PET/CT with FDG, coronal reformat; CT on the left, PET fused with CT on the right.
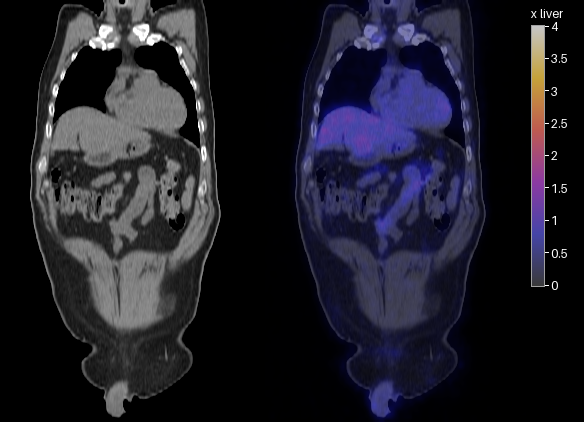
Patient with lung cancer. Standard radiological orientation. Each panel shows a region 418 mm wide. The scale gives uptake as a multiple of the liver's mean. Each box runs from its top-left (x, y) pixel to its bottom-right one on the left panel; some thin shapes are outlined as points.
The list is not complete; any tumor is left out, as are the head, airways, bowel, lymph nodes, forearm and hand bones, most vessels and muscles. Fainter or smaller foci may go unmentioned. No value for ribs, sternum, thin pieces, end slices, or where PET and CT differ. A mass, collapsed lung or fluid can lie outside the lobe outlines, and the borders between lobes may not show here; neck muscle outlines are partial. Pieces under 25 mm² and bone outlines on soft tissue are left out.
The plane lies in the front part of the trunk.
Liver (51, 106) to (147, 152): mean uptake on this slice 0.9 times the whole liver's mean. The right middle lobe is at (55, 81) to (107, 118), mean uptake 0.2 times the liver's. The left upper lobe is at outline (154, 44) (166, 44) (167, 47) (171, 47) (174, 50) (177, 56) (177, 65) (183, 69) (183, 74) (189, 81) (193, 91) (198, 143) (194, 143) (193, 140) (189, 140) (188, 137) (184, 137) (184, 134) (181, 133) (181, 128) (184, 127) (187, 121) (189, 108) (184, 94) (177, 90) (176, 87) (171, 87) (170, 83) (160, 77) (154, 65) (146, 68) (145, 65) (139, 65) (135, 58) (135, 53) (140, 47) (153, 47), mean uptake 0.2 times the liver's. The right upper lobe is at (64, 47) to (120, 83), mean uptake 0.2 times the liver's. Spleen: (181, 178) to (193, 208). Stomach, (85, 134) to (150, 168), mean uptake 0.6 times the liver's. The myocardium is at (145, 88) to (186, 130), mean uptake 0.6 times the liver's. Right atrium at (106, 81) to (120, 108). Left ventricle, (155, 94) to (180, 124), mean uptake 0.7 times the liver's. Right ventricle, (116, 75) to (160, 127), mean uptake 0.7 times the liver's. Aorta: (120, 69) to (127, 71). The pulmonary artery is at (143, 72) to (150, 74). The left clavicle is at (134, 25) to (148, 40), mean uptake 0.4 times the liver's. The right clavicle is at (99, 25) to (112, 37). Sternum at (105, 38) to (117, 46). The right ribs are at (72, 53) to (76, 62) and (61, 72) to (64, 80) and (53, 84) to (57, 96) and (50, 103) to (53, 115) and (47, 125) to (50, 137) and (39, 159) to (44, 168). The left ribs are at (150, 34) to (163, 43) and (175, 47) to (180, 55) and (180, 59) to (188, 74) and (191, 81) to (195, 90) and (196, 100) to (199, 112) and (198, 122) to (203, 130) and (202, 147) to (205, 162) and (200, 181) to (205, 193).